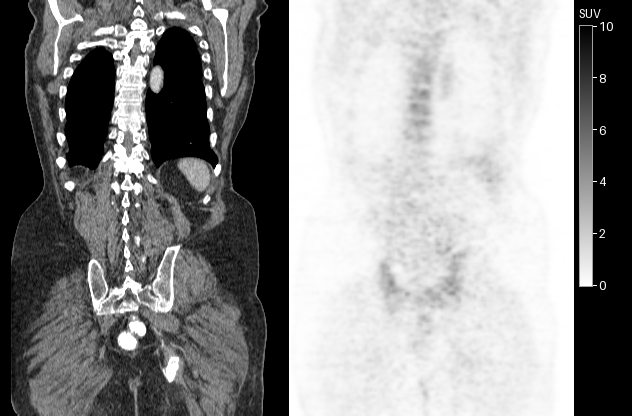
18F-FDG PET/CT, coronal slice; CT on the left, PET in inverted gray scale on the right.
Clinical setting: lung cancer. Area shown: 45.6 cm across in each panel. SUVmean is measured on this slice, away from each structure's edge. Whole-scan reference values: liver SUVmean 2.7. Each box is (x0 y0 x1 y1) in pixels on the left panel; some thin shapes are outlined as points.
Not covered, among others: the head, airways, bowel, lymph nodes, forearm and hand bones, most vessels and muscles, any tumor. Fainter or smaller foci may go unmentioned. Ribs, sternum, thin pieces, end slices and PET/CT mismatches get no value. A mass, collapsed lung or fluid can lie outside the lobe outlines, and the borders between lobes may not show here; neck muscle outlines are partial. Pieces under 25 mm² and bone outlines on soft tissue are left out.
The plane lies in the back part of the trunk.
| Structure | Location | Uptake |
|---|---|---|
| left lower lobe | (145 32 216 166) | SUVmean 0.6, well below the liver |
| right lower lobe | (66 49 114 168) | SUVmean 0.4, well below the liver |
| left upper lobe | (168 28 191 40) | - |
| spleen | (178 159 208 190) | SUVmean 1.7, below the liver |
| aorta | (150 67 163 93) | SUVmean 1.9, below the liver |
| left deep back muscles | (129 182 169 271) and (143 0 161 21) | SUVmean 1.4 |
| right deep back muscles | (77 167 122 284) and (114 0 132 27) | SUVmean 1.2 |
| left gluteus maximus | (188 309 244 415) | SUVmean 0.7 |
| right gluteus maximus | (37 270 109 415) | SUVmean 0.7 |
| left gluteus medius | (175 251 211 299) | SUVmean 0.8 |
| left ilium | (152 245 177 310) | SUVmean 2.6 |
| left ischium | (162 356 177 381) | SUVmean 1.1 |
| right ilium | (88 259 107 304) | SUVmean 2.7 |
| sacrum | (96 275 156 314) | SUVmean 2.2 |
| left scapula | outline 202,0 210,0 213,6 225,6 227,9 224,26 226,43 226,85 224,95 222,95 221,90 225,68 225,36 221,22 204,8 | SUVmean 1.1 |
| right scapula | outline 48,0 55,0 58,12 63,19 71,19 74,15 79,15 81,19 72,20 60,28 56,41 57,65 55,72 54,45 58,33 58,24 52,14 | SUVmean 1.2 |
| vertebrae (parts of 18 levels) | (135 0 142 3) and (133 6 142 16) and (155 13 161 20) and (131 19 145 29) and (115 24 125 35) and (126 28 154 42) and (117 41 132 51) and (140 41 147 51) and (122 52 130 70) and (132 56 142 72) and (119 71 142 87) and (117 88 141 100) and (117 103 141 117) and (117 118 140 132) and (115 131 122 151) and (133 133 138 143) and (111 144 142 173) and (114 169 117 175) and (136 169 142 177) and (121 176 131 190) and (133 184 136 192) and (112 184 116 190) and (136 186 141 194) and (122 193 128 205) and (122 210 128 224) and (122 229 128 241) and (124 245 128 258) and (125 260 131 271) | SUVmean 2.5 |
| right ribs | (96 28 113 35) and (78 37 116 48) and (113 51 120 59) and (70 54 81 61) and (117 66 120 76) and (64 67 72 78) and (116 81 118 89) and (60 86 66 98) and (115 97 117 106) and (59 109 65 121) and (112 112 116 123) and (109 129 115 138) and (57 133 64 145) and (103 152 111 160) and (57 157 65 168) and (65 182 73 190) | - |
| left ribs | (167 13 181 18) and (156 26 164 35) and (189 26 200 35) and (148 41 153 51) and (199 41 206 48) and (202 52 208 63) and (145 54 148 65) and (204 69 210 80) and (204 86 210 98) and (207 109 211 121) and (141 129 145 140) and (211 133 215 145) and (143 152 147 158) and (214 165 219 175) and (148 176 156 183) and (203 195 208 201) | - |